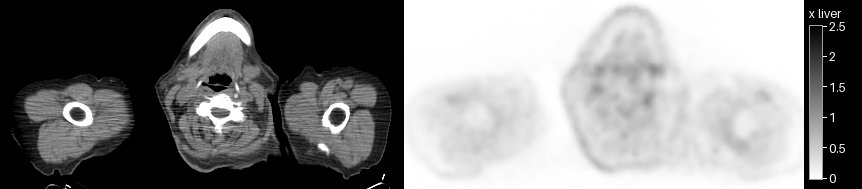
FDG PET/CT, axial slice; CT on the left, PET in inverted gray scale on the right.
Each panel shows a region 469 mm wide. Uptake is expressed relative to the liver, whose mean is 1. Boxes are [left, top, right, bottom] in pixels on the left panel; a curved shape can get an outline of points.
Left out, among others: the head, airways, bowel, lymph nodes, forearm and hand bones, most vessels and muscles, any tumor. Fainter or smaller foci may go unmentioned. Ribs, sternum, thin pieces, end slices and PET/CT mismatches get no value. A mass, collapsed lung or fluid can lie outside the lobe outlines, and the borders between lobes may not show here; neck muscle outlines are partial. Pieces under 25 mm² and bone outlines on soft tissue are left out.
Level of the middle cervical spine.
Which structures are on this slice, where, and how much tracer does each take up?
Left humerus, [323, 102, 348, 133], mean uptake 0.3 times the liver's. The right humerus is at [63, 102, 91, 126], mean uptake 0.2 times the liver's. Left scapula at [320, 144, 327, 150]. The cervical vertebra is at [197, 95, 244, 134].